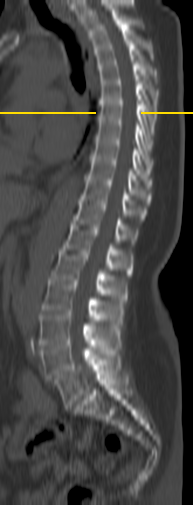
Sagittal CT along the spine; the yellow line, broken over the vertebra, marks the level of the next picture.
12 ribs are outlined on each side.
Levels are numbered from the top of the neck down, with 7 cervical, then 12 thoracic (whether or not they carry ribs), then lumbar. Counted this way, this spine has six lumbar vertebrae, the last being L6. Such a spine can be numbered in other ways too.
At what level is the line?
Level: T7.
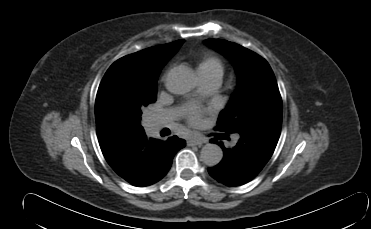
Transverse CT slice, soft-tissue window.
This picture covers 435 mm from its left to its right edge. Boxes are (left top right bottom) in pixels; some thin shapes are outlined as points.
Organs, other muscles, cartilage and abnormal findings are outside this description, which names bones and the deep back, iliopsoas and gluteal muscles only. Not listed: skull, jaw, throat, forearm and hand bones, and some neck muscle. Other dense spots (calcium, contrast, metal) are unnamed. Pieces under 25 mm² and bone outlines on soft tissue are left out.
[{"structure": "part of T6", "location": "(183 187 188 197)"}, {"structure": "T7 vertebra", "location": "(176 150 198 175) and (160 177 209 191)"}, {"structure": "left 5th rib", "location": "(278 81 285 101)"}, {"structure": "left 6th rib", "location": "(272 131 285 162)"}, {"structure": "left 7th rib", "location": "(230 179 258 192)"}, {"structure": "right 4th rib", "location": "(115 43 138 58)"}, {"structure": "right 5th rib", "location": "(90 78 98 102)"}, {"structure": "right 6th rib", "location": "(91 132 104 166)"}, {"structure": "right 7th rib", "location": "(122 183 160 192)"}, {"structure": "sternum", "location": "(179 25 206 37)"}, {"structure": "left scapula", "location": "(273 142 304 180)"}, {"structure": "right scapula", "location": "(71 137 101 182)"}, {"structure": "left deep back muscles", "location": "(190 188 219 200)"}, {"structure": "right deep back muscles", "location": "(155 187 182 200)"}]